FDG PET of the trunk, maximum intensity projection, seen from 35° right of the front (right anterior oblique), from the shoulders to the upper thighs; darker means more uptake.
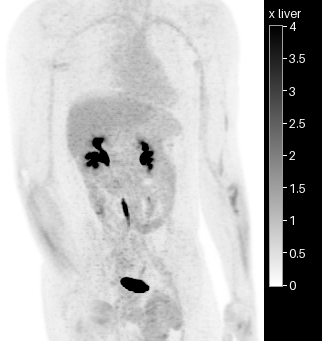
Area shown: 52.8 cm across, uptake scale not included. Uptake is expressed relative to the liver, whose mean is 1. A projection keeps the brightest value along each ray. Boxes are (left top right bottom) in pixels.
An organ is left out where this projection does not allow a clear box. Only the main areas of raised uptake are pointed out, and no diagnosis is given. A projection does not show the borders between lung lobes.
Liver (64 95 162 164): around 1.2 on the scale as projected. The right kidney is at (76 126 115 179), peak above the display maximum of 4 x liver. Left kidney, (131 129 161 179), peak above the display maximum of 4 x liver. Bladder, (117 275 153 295), peak above the display maximum of 4 x liver.
Further areas of uptake project over the abdomen or pelvis at (120 197 130 225); peak above the display maximum of 4 x liver.